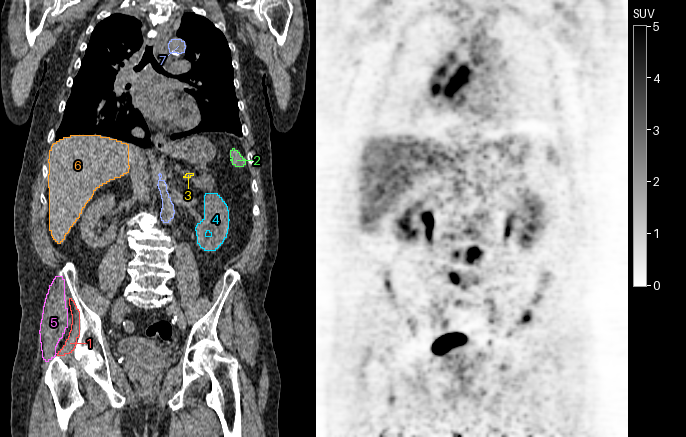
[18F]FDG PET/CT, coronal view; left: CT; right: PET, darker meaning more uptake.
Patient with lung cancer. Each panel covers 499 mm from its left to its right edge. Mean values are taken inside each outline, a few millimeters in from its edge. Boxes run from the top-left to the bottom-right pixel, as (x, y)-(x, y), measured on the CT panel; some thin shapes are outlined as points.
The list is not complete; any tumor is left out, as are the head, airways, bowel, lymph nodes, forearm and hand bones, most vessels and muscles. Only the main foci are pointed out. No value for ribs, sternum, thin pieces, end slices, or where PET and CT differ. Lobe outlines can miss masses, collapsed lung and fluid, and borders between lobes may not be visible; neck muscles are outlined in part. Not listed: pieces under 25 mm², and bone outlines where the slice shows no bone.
The plane lies in the middle of the trunk.
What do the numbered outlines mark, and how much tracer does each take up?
1: right gluteus minimus, SUVmean 0.7
2: spleen, SUVmean 1.6
3: portal and splenic vein
4: left kidney, SUVmean 2.4
5: right gluteus medius, SUVmean 0.7
6: liver, SUVmean 2.4
7: aorta, SUVmean 1.8
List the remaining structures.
Left adrenal gland: (179, 182)-(181, 185)
Urinary bladder: (118, 338)-(164, 359); peak above SUV 5, the top of the scale
Right kidney: (80, 195)-(116, 247); SUVmean 3.0
Left lower lobe: outline (199, 105) (208, 105) (204, 113) (213, 120) (230, 111) (237, 114) (241, 129) (240, 136) (229, 130) (197, 130) (184, 136) (171, 138) (172, 133) (189, 131) (199, 125) (202, 121); SUVmean 0.1
Right lower lobe: (55, 86)-(149, 145); SUVmean 0.6
Right middle lobe: (73, 75)-(115, 97); SUVmean 0.6
Left upper lobe: (176, 13)-(237, 119); SUVmean 0.5
Right upper lobe: (77, 13)-(142, 78); SUVmean 0.6
Pancreas: (191, 173)-(213, 188); SUVmean 1.2
Stomach: (166, 135)-(215, 162); SUVmean 1.6
Myocardium: (174, 101)-(198, 127); SUVmean 1.0
Left atrium: (138, 86)-(175, 119); SUVmean 1.9
Left iliac vein: (169, 298)-(184, 327); SUVmean 1.8
Right iliac vein: (112, 300)-(123, 320); SUVmean 1.4
Inferior vena cava: (129, 144)-(148, 200) and (131, 128)-(142, 136); SUVmean 2.1
Pulmonary artery: (169, 62)-(187, 74) and (122, 75)-(132, 82); SUVmean 1.7
Left gluteus medius: (232, 283)-(254, 346); SUVmean 0.5
Left gluteus minimus: (218, 298)-(234, 350); SUVmean 0.6
Left iliopsoas: (174, 244)-(222, 322); SUVmean 0.7
Right iliopsoas: (80, 227)-(128, 312); SUVmean 0.8
Left ilium and acetabulum: outline (229, 268) (237, 272) (239, 278) (226, 294) (215, 326) (215, 333) (221, 345) (221, 350) (214, 350) (213, 348) (200, 350) (195, 356) (195, 361) (202, 369) (202, 374) (184, 385) (182, 366) (192, 328) (210, 310) (221, 295) (222, 287) (224, 286) (224, 274); SUVmean 1.0 away from the focus
Left inferior pubic (ischiopubic) ramus and ischium: (168, 390)-(182, 410); SUVmean 1.2
Right ilium, acetabulum and ischium: outline (66, 263) (71, 263) (73, 266) (76, 293) (99, 319) (100, 338) (104, 355) (106, 356) (111, 387) (125, 398) (121, 406) (113, 406) (107, 390) (94, 380) (81, 360) (75, 355) (74, 351) (79, 338) (79, 311) (67, 286) (65, 276) (62, 273) (61, 275) (58, 273); SUVmean 0.8
Sacrum: (128, 296)-(168, 307); SUVmean 1.7
Left femur: (193, 345)-(240, 436); SUVmean 0.7
Right femur: (44, 353)-(91, 430); SUVmean 0.7
Left humerus: (259, 0)-(291, 44); SUVmean 0.5
Right humerus: (26, 0)-(56, 44); SUVmean 0.5
Left scapula: (237, 0)-(261, 20); SUVmean 1.2
Right scapula: (51, 0)-(79, 16); SUVmean 1.4
Vertebrae (parts of 7 levels): (154, 0)-(171, 3) and (151, 6)-(170, 20) and (152, 21)-(159, 23) and (141, 212)-(151, 218) and (133, 218)-(169, 239) and (128, 236)-(172, 269) and (127, 270)-(173, 293); SUVmean 1.9 outside the foci
Right ribs: (121, 0)-(133, 7) and (97, 11)-(109, 18) and (86, 26)-(92, 33) and (80, 43)-(86, 50) and (74, 58)-(79, 67) and (66, 77)-(71, 85) and (59, 101)-(64, 112) and (48, 129)-(53, 142) and (43, 165)-(46, 175) and (40, 193)-(45, 202)
Left ribs: (192, 8)-(204, 14) and (214, 23)-(224, 29) and (229, 43)-(234, 50) and (232, 60)-(236, 68) and (233, 79)-(237, 87) and (238, 101)-(242, 110) and (242, 126)-(246, 134) and (247, 152)-(252, 162) and (252, 180)-(256, 190) and (253, 204)-(258, 213)
On PET there is increased uptake at (115, 332)-(150, 355), in or next to the urinary bladder (peak above SUV 5, the top of the scale). On PET there is increased uptake at (189, 221)-(193, 235), (207, 234)-(211, 239) and (213, 227)-(216, 228), in or next to the left kidney (highest among them: peak above SUV 5, the top of the scale). Increased uptake in or close to the right kidney lies at (83, 218)-(99, 237) and (105, 212)-(117, 241); highest among them: peak above SUV 5, the top of the scale.
There is a focus of increased uptake in the spine (peak above SUV 5, the top of the scale), at (150, 246)-(165, 263). An area of increased uptake lies in the chest, near the midline, next to the right lower lobe, covering (115, 64)-(155, 98); peak above SUV 5, the top of the scale. A focus of increased uptake lies in the spine, at (133, 272)-(143, 284); peak above SUV 5, the top of the scale. There is a focus of increased uptake in the left ilium (peak above SUV 5, the top of the scale), at (207, 315)-(213, 322). A focus of increased uptake lies in the chest, right of the midline, next to the pulmonary artery, at (119, 66)-(129, 74); peak SUV 4.9 in this picture. There is a focus of increased uptake in the chest, right of the midline, next to the right upper lobe (peak SUV 4.1 in this picture), at (133, 54)-(137, 59).